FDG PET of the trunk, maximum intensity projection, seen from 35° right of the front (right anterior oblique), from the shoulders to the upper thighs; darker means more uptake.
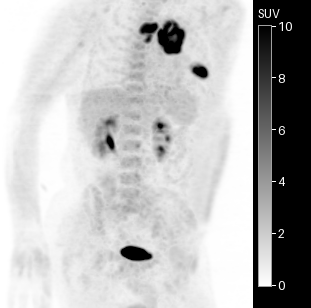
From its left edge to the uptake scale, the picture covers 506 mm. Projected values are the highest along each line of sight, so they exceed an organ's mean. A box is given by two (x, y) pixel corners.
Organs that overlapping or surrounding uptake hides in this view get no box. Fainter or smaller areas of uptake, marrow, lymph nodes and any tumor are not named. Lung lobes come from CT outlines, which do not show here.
| Structure | Location | Uptake |
|---|---|---|
| liver | (78, 87)-(170, 150) | around SUV 2.3 as projected |
| right kidney | (87, 106)-(126, 167) | peak above the display maximum of SUV 10 |
| left kidney | (146, 110)-(176, 165) | peak above the display maximum of SUV 10 |
| bladder | (118, 244)-(155, 267) | peak above the display maximum of SUV 10 |
An area of increased uptake lies in the chest, left of the midline, covering (155, 19)-(187, 56); peak above the display maximum of SUV 10. A focus of increased uptake lies in the chest, left of the midline, at (188, 62)-(209, 80); peak above the display maximum of SUV 10. A focus of increased uptake lies in the chest, right of the midline, at (138, 20)-(160, 44); peak above the display maximum of SUV 10.